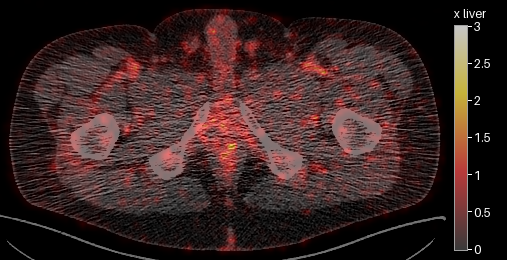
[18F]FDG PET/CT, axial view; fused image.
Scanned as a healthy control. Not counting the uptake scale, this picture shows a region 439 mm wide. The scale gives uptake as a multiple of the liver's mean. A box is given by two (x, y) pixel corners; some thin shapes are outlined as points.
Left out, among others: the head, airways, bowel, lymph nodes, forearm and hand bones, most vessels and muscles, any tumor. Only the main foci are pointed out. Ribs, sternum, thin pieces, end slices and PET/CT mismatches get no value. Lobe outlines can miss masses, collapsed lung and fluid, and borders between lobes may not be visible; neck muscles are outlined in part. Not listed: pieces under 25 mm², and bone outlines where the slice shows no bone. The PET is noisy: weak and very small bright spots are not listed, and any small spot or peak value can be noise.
Pelvic level.
[{"structure": "left gluteus maximus", "location": "(248, 158)-(394, 210)", "uptake": "mean uptake 0.2 times the liver's"}, {"structure": "right gluteus maximus", "location": "(62, 163)-(206, 211)", "uptake": "mean uptake 0.2 times the liver's"}, {"structure": "left iliopsoas", "location": "(324, 83)-(344, 106)", "uptake": "mean uptake 0.2 times the liver's"}, {"structure": "right iliopsoas", "location": "(98, 84)-(124, 111)", "uptake": "mean uptake 0.1 times the liver's"}, {"structure": "left inferior pubic (ischiopubic) ramus and ischium", "location": "outline (238, 101) (251, 111) (270, 140) (301, 155) (300, 168) (289, 179) (282, 179) (268, 166) (267, 155) (248, 131) (241, 112) (236, 108)", "uptake": "mean uptake 0.4 times the liver's"}, {"structure": "right inferior pubic (ischiopubic) ramus and ischium", "location": "outline (205, 103) (211, 103) (209, 113) (187, 143) (180, 173) (169, 179) (158, 177) (148, 158) (178, 143)", "uptake": "mean uptake 0.4 times the liver's"}, {"structure": "left femur", "location": "(332, 108)-(382, 156)", "uptake": "mean uptake 0.3 times the liver's"}, {"structure": "right femur", "location": "(70, 113)-(119, 160)", "uptake": "mean uptake 0.3 times the liver's"}]